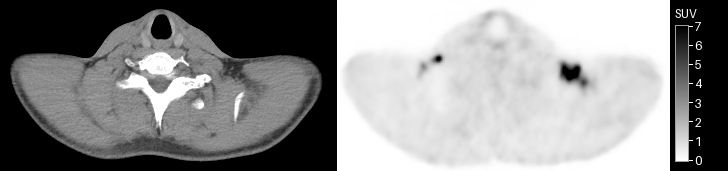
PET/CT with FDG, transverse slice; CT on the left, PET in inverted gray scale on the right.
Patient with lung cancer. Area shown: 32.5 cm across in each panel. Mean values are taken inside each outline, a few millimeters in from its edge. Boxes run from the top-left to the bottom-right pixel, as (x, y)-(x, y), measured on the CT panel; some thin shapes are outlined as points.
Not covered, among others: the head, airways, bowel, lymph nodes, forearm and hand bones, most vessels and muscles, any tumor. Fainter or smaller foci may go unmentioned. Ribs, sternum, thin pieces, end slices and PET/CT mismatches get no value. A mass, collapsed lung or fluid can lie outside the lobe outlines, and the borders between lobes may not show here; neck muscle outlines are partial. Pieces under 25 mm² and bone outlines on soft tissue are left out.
Level of the thoracic inlet.
[{"structure": "left thyroid lobe", "location": "(174, 34)-(182, 45)"}, {"structure": "right thyroid lobe", "location": "(141, 32)-(149, 46)"}, {"structure": "left deep back muscles", "location": "(165, 100)-(196, 135)", "uptake": "SUVmean 0.9"}, {"structure": "right deep back muscles", "location": "(119, 91)-(150, 129)", "uptake": "SUVmean 1.0"}, {"structure": "vertebrae (parts of two levels)", "location": "(138, 53)-(186, 73) and (126, 59)-(135, 67) and outline (135, 75) (142, 77) (157, 94) (163, 93) (179, 77) (196, 78) (202, 86) (189, 88) (170, 99) (158, 126) (146, 88) (143, 85) (119, 85)", "uptake": "SUVmean 1.3"}, {"structure": "left rib", "location": "(198, 75)-(209, 82)"}]
A focus of increased uptake lies in the lower neck, left of the midline, at (222, 61)-(251, 88); peak above SUV 7, the top of the scale. A focus of increased uptake lies in the lower neck, right of the midline, at (95, 54)-(105, 62); peak above SUV 7, the top of the scale.